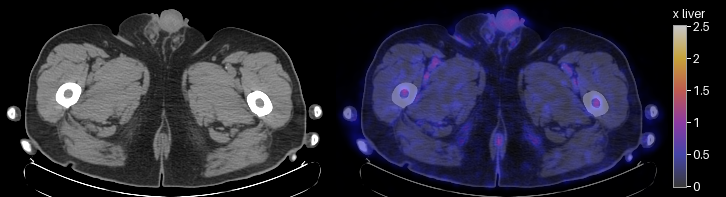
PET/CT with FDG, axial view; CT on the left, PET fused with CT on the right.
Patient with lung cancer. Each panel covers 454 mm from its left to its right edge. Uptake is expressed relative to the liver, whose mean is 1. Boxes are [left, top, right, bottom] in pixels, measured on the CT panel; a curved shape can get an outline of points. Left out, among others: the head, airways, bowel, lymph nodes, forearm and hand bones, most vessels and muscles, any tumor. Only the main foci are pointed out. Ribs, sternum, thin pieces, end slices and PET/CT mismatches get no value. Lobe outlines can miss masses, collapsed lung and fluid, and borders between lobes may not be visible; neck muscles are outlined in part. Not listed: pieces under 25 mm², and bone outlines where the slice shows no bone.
Level of the upper thighs, below the pelvic bones.
Left gluteus maximus [209, 127, 266, 171]: about 0.2 x liver. The right gluteus maximus is at [61, 122, 122, 164], about 0.3 x liver. Left femur, [247, 90, 272, 116], about 0.5 x liver. Right femur, [56, 82, 80, 107], about 0.5 x liver.